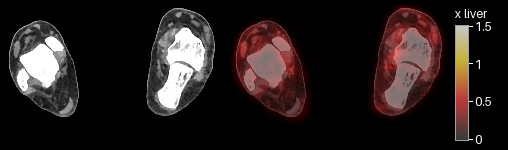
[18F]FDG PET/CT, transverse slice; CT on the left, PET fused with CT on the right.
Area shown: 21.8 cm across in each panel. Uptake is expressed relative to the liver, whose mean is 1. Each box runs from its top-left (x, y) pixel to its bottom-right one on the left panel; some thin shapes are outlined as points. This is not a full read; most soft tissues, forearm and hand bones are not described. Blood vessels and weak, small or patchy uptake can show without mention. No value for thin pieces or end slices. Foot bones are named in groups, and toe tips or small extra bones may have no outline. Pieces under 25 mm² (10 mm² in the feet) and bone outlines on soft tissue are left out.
Ankle or foot level.
[{"structure": "right fibula", "location": "(18, 68) to (30, 89)"}, {"structure": "right tibia", "location": "(44, 36) to (61, 55)"}, {"structure": "left tarsal bones", "location": "(157, 28) to (204, 109)", "uptake": "about 0.1 x liver"}, {"structure": "right tarsal bones", "location": "(21, 42) to (58, 84)", "uptake": "about 0.1 x liver"}]